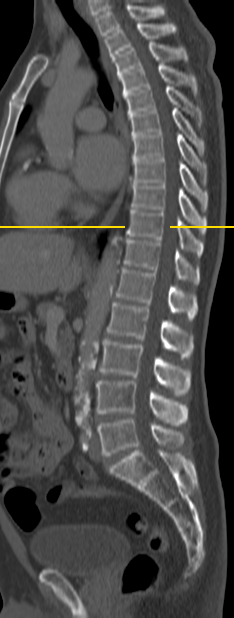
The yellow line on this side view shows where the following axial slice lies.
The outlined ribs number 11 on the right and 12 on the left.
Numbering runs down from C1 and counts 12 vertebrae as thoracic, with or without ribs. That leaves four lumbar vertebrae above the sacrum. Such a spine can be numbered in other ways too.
The line runs through the body of T10.
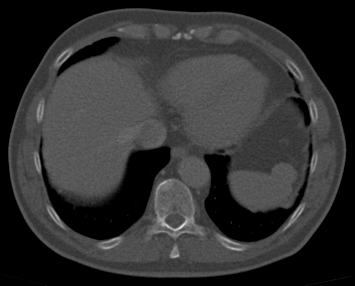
CT, axial slice, bone window.
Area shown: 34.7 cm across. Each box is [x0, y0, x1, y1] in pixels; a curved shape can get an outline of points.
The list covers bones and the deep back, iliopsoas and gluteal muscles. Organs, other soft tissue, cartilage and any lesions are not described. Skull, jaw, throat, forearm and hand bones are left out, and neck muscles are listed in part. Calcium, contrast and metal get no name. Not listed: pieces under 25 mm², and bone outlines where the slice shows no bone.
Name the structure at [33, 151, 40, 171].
Right 8th rib.
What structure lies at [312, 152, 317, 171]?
Left 8th rib.
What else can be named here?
Left 10th rib: [216, 234, 248, 250]
Left 9th rib: [284, 203, 305, 230]
Right 9th rib: [45, 205, 64, 228]
Left deep back muscles: [181, 237, 229, 260]
T10 vertebra: [145, 178, 204, 239]
Left 6th rib: [286, 60, 301, 79]
Left 7th rib: [310, 100, 317, 122]
Right deep back muscles: [116, 237, 169, 259]
Right 7th rib: [36, 98, 43, 120]
Right 10th rib: [96, 237, 122, 248]
Part of T9: [170, 246, 178, 257]
Right 6th rib: [56, 48, 72, 65]